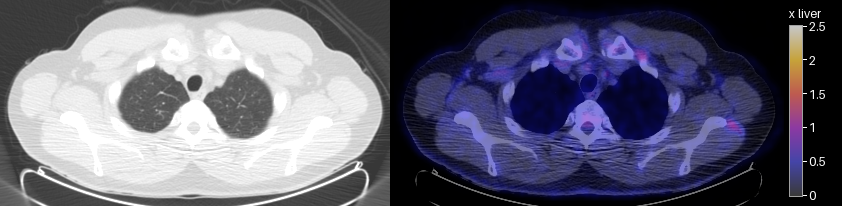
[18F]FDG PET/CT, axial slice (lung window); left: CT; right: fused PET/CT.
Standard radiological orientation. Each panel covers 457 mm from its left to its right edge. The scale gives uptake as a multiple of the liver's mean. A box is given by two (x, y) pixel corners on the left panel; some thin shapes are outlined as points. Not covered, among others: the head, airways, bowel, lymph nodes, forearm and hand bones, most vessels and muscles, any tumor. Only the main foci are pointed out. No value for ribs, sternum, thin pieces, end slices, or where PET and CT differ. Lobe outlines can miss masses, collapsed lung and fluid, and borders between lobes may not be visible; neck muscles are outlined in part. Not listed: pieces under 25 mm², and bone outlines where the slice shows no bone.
The slice passes through the chest.
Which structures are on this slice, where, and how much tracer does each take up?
Outlined structures:
- Left upper lobe: (203, 68)-(273, 138); mean uptake 0.2 times the liver's
- Right upper lobe: (119, 66)-(188, 133); mean uptake 0.3 times the liver's
- Left deep back muscles: (197, 140)-(225, 165); mean uptake 0.3 times the liver's
- Right deep back muscles: (159, 138)-(188, 164); mean uptake 0.3 times the liver's
- Left clavicle: (210, 36)-(240, 58); mean uptake 0.6 times the liver's
- Right clavicle: (161, 38)-(187, 60); mean uptake 0.5 times the liver's
- Left scapula: outline (317, 116) (326, 116) (332, 122) (329, 126) (318, 129) (299, 151) (293, 172) (286, 173) (291, 157) (291, 151) (287, 147) (274, 148) (254, 158) (257, 153) (272, 145) (300, 137); mean uptake 0.3 times the liver's
- Right scapula: outline (70, 110) (77, 112) (95, 134) (117, 140) (131, 149) (115, 143) (101, 143) (96, 150) (101, 166) (101, 174) (97, 174) (90, 148) (80, 138) (75, 127) (60, 120) (61, 115); mean uptake 0.4 times the liver's
- Vertebrae (parts of two levels): (183, 100)-(208, 114) and (175, 114)-(219, 146)
- Right ribs: (138, 61)-(153, 71) and (109, 83)-(119, 102) and (173, 114)-(179, 123) and (112, 117)-(131, 136)
- Left ribs: (246, 61)-(262, 77) and (274, 93)-(285, 112) and (209, 117)-(221, 132) and (251, 126)-(277, 143)